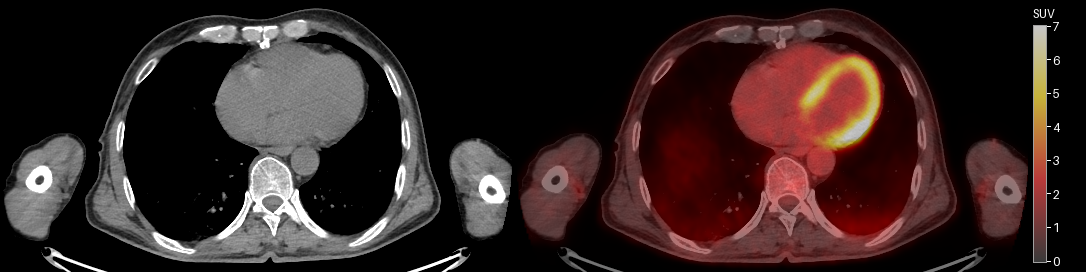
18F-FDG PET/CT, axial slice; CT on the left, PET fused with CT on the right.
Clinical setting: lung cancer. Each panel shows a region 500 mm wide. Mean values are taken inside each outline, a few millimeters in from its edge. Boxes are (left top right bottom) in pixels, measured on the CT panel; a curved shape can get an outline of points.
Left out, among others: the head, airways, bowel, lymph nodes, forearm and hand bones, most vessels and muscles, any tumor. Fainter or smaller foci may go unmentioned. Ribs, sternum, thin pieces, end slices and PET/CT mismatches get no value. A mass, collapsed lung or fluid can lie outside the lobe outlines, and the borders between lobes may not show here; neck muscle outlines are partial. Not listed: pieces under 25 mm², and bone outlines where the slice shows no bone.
Thoracic level.
The left lower lobe is at (300 134 400 233), SUVmean 1.1. The right lower lobe is at (124 132 256 240), SUVmean 1.1. The right middle lobe is at (123 43 245 146), SUVmean 0.5. Left upper lobe, outline 320,34 334,35 359,47 382,69 399,112 399,140 376,133 353,133 368,110 368,78 356,57 330,42 303,40, SUVmean 0.6. Myocardium, outline 334,54 349,57 359,67 364,80 364,103 348,132 336,140 320,142 312,135 334,131 352,110 356,87 351,70 344,63 329,62 314,73 284,108 278,105 278,100 307,66, SUVmean 5.2. Left atrium (264 114 308 141): SUVmean 2.4. Right atrium (214 70 275 137): SUVmean 1.9. Left ventricle (285 62 355 134): SUVmean 2.7. Right ventricle, (244 44 324 102), SUVmean 2.0. Aorta, (291 147 319 176), SUVmean 2.2. The left deep back muscles are at (279 220 321 248), SUVmean 0.8. Right deep back muscles (226 220 269 247): SUVmean 0.8. The left humerus is at (479 175 504 202), SUVmean 0.5. Right humerus (26 165 51 192): SUVmean 0.5. The sternum is at (258 36 268 47). Vertebrae (parts of two levels) (250 157 297 221) and (262 215 279 233): SUVmean 2.0. Right ribs at (135 60 155 84) and (117 123 123 150) and (124 178 134 208) and outline 247,192 252,202 243,221 227,235 218,237 239,214 and (154 234 194 253). Left ribs at (386 68 400 97) and (401 122 409 149) and (395 167 404 199) and outline 295,191 297,191 299,203 305,214 325,235 315,233 301,221 291,202 and (349 220 384 245).